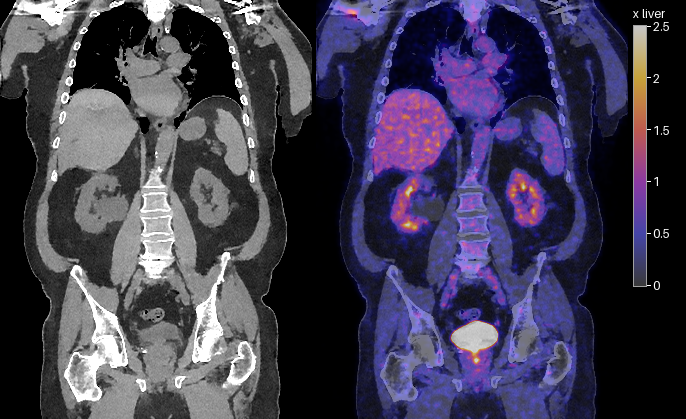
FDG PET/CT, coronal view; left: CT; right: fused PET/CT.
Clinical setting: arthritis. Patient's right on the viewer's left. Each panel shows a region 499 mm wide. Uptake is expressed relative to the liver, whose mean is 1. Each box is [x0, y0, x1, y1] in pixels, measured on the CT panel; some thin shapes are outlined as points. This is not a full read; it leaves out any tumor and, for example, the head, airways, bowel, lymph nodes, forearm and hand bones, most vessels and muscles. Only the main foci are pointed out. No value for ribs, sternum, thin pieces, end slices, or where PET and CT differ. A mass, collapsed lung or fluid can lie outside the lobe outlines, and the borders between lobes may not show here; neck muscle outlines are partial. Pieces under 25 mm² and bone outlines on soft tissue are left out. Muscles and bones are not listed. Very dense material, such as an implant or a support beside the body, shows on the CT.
The plane lies in the middle of the trunk.
Right adrenal gland at [135, 145, 137, 154]. Urinary bladder [138, 321, 179, 342]: peak above 2.5 times the liver's mean, the top of the scale. Left kidney, [190, 166, 228, 225], mean uptake 1.1 times the liver's. The right kidney is at [75, 171, 116, 232], mean uptake 1.1 times the liver's. The liver is at [57, 88, 137, 174], here 1.0 times the whole liver's mean. Left lower lobe, [189, 68, 242, 107] and [175, 113, 184, 125], mean uptake 0.1 times the liver's. The right lower lobe is at [70, 60, 129, 102] and [140, 119, 148, 130], mean uptake 0.1 times the liver's. Right middle lobe at [97, 64, 126, 87]. Left upper lobe, [170, 8, 231, 90], mean uptake 0.2 times the liver's. Right upper lobe, [76, 5, 148, 67], mean uptake 0.2 times the liver's. Pancreas: [211, 145, 220, 154]. Spleen, [215, 108, 248, 174], mean uptake 0.7 times the liver's. Stomach [180, 115, 206, 140]: mean uptake 0.6 times the liver's. Left atrium [133, 75, 178, 113]: mean uptake 0.8 times the liver's. The aorta is at [154, 126, 173, 167] and [161, 36, 179, 50], mean uptake 0.7 times the liver's. The left iliac vein is at outline 166,269 174,271 179,276 189,295 189,303 183,304 176,286 169,282 164,272, mean uptake 0.8 times the liver's. Right iliac vein, outline 138,269 142,270 140,282 135,286 129,304 124,307 124,296 129,289 133,275, mean uptake 0.9 times the liver's. Inferior vena cava: [138, 110, 144, 115]. Portal and splenic vein at [213, 141, 215, 144]. The pulmonary artery is at [124, 58, 157, 75] and [168, 53, 187, 67], mean uptake 0.8 times the liver's.
Increased uptake in or close to the urinary bladder lies at [135, 321, 181, 353]; peak above 2.5 times the liver's mean, the top of the scale. Increased uptake in or close to the left kidney lies at [205, 184, 209, 189]; peak above 2.5 times the liver's mean, the top of the scale. On PET there is increased uptake at [88, 223, 93, 225], [90, 186, 96, 195] and [97, 226, 99, 228], in or next to the right kidney (highest among them: peak above 2.5 times the liver's mean, the top of the scale). The bladder's uptake reaches beyond its CT outline.
Focal uptake in or next to an arm or hand, at [32, 10, 39, 15]: peak uptake 1.7 times the liver's mean.
There is also increased uptake at [158, 358, 162, 362] (peak above 2.5 times the liver's mean, the top of the scale).